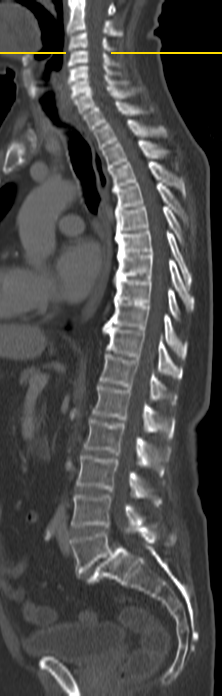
The yellow line on this side view shows where the following axial slice lies.
Level: C4.
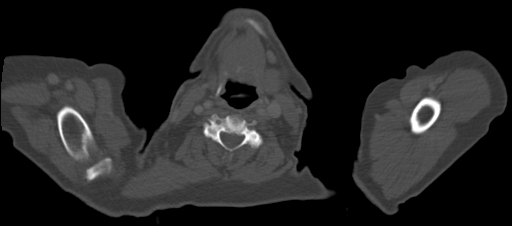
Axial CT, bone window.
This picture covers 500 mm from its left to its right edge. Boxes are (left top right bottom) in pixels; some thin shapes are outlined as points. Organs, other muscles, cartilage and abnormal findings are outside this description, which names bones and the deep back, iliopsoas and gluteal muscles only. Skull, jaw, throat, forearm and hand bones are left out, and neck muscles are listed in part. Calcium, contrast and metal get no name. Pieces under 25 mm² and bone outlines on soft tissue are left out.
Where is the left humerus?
At (409 96 440 134).
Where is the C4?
At (204 114 260 147).
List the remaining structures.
Right scapula: (85 158 111 180)
Right humerus: (57 105 94 160)